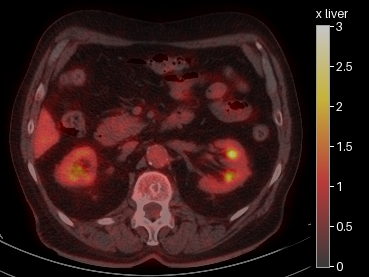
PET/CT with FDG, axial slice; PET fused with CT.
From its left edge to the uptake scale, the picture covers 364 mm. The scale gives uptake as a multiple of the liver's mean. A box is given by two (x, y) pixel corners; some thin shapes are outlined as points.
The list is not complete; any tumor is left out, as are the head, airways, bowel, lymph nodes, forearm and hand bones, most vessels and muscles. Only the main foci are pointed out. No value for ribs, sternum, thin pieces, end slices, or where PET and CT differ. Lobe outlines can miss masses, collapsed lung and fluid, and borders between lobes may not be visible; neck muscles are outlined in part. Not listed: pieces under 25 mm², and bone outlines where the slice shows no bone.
Abdomen.
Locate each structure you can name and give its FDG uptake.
Left kidney, (199, 139)-(249, 192), mean uptake 1.1 times the liver's. The right kidney is at (55, 147)-(96, 186), mean uptake 1.2 times the liver's. The liver is at (33, 108)-(58, 156), here 1.1 times the whole liver's mean. The pancreas is at (105, 114)-(142, 139), mean uptake 0.6 times the liver's. The aorta is at (146, 144)-(168, 166), mean uptake 0.8 times the liver's. Inferior vena cava: (122, 142)-(136, 154). Left deep back muscles (160, 221)-(219, 252): mean uptake 0.3 times the liver's. The right deep back muscles are at (83, 225)-(145, 250), mean uptake 0.3 times the liver's. Vertebrae (parts of two levels) (131, 172)-(173, 227) and (138, 217)-(166, 244): mean uptake 0.7 times the liver's. The right ribs are at (35, 85)-(42, 98) and (28, 120)-(32, 133) and (28, 163)-(36, 181) and (59, 212)-(72, 225) and (98, 218)-(114, 224). Left ribs: (275, 112)-(282, 125) and (270, 165)-(280, 184) and (231, 207)-(247, 220).
Increased uptake in or close to the left kidney lies at (229, 151)-(234, 157); peak uptake 2.6 times the liver's mean.